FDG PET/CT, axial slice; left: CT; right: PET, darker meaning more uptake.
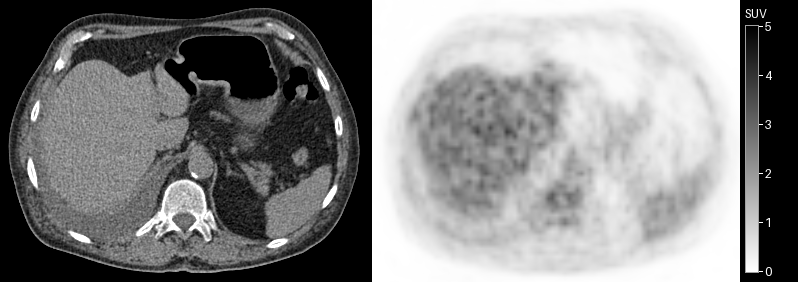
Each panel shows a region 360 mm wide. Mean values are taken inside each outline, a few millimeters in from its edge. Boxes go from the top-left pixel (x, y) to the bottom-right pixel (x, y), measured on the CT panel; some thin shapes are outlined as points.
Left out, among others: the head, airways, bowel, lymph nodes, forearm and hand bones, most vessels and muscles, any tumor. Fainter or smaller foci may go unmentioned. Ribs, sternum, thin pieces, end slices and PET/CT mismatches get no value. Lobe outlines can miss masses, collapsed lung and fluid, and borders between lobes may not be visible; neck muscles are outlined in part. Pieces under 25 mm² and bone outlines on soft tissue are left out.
Abdominal level.
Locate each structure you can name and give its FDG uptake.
Left adrenal gland at (225, 162) to (236, 175). Liver (39, 61) to (189, 213): SUVmean about 2.3. The pancreas is at (251, 162) to (270, 193) and (211, 111) to (226, 120). The spleen is at (265, 165) to (330, 237), SUVmean about 1.7. Stomach, (162, 34) to (280, 127) and (239, 136) to (252, 146), SUVmean about 0.4. Aorta (188, 153) to (212, 178): SUVmean about 1.8. Inferior vena cava at (154, 137) to (173, 149). Portal and splenic vein: (239, 162) to (253, 178). The left deep back muscles are at (190, 236) to (258, 261), SUVmean about 0.8. Right deep back muscles, (116, 236) to (178, 260), SUVmean about 0.8. Vertebra, (156, 179) to (210, 240), SUVmean about 2.1. Right ribs: (54, 56) to (63, 69) and (31, 101) to (38, 120) and (28, 157) to (36, 186) and (136, 214) to (160, 235) and (68, 231) to (89, 241). Left ribs at (316, 67) to (327, 89) and (336, 116) to (341, 133) and (324, 185) to (337, 206) and (206, 212) to (215, 228) and (268, 239) to (287, 246).